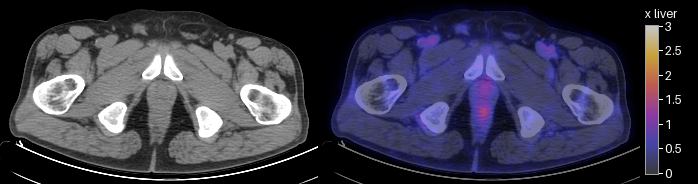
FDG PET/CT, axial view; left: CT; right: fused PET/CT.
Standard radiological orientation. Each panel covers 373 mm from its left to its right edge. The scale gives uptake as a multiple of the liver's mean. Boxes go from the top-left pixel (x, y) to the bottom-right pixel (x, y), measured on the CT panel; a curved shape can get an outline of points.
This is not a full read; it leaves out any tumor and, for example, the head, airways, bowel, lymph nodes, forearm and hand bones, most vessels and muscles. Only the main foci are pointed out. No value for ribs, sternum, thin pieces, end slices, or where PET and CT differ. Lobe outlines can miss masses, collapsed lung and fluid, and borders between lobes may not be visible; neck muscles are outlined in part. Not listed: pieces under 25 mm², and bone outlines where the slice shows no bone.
Pelvic level.
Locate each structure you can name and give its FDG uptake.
Outlined structures:
Right femoral artery: (97, 38) to (103, 44)
Right femoral vein: (106, 37) to (112, 42)
Left gluteus maximus: (170, 123) to (297, 162); mean uptake 0.2 times the liver's
Right gluteus maximus: (20, 109) to (139, 157); mean uptake 0.3 times the liver's
Left iliopsoas: (239, 60) to (257, 80); mean uptake 0.3 times the liver's
Right iliopsoas: (68, 49) to (90, 71); mean uptake 0.3 times the liver's
Left ischium: (196, 106) to (221, 137); mean uptake 0.4 times the liver's
Left pubic body: (164, 55) to (182, 82); mean uptake 0.5 times the liver's
Right ischium: (99, 102) to (125, 132); mean uptake 0.5 times the liver's
Right pubic body: (142, 55) to (160, 79)
Left femur: (240, 84) to (291, 124); mean uptake 0.3 times the liver's
Right femur: (33, 74) to (84, 114); mean uptake 0.3 times the liver's